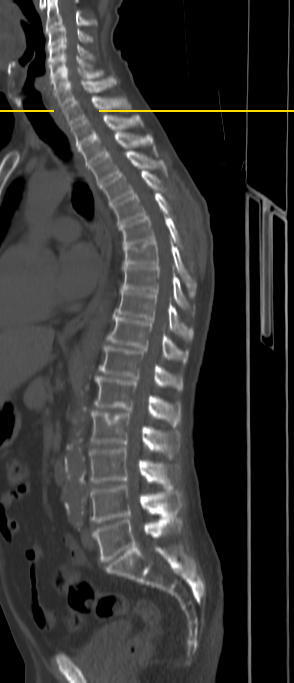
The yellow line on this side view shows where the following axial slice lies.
The slice is at T1.
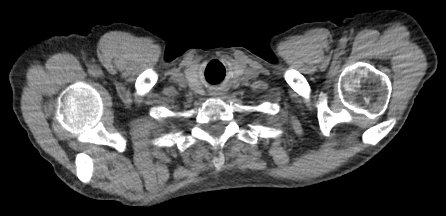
Axial CT, soft-tissue window.
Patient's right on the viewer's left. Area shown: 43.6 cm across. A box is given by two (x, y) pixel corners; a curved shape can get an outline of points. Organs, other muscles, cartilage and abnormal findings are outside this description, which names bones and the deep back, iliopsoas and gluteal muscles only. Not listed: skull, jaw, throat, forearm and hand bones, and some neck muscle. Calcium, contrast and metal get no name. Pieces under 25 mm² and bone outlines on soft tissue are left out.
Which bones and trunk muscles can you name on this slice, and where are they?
[{"structure": "T1", "location": "(196, 99)-(232, 123) and outline (232, 122) (236, 124) (237, 130) (224, 142) (221, 149) (223, 164) (216, 168) (213, 161) (216, 151) (208, 141) (193, 135) (192, 131) (195, 128) (218, 138)"}, {"structure": "part of T2", "location": "(239, 130)-(256, 143) and (177, 136)-(193, 150)"}, {"structure": "left rib 1", "location": "(256, 103)-(278, 114) and (235, 105)-(247, 110)"}, {"structure": "left rib 2", "location": "(250, 125)-(280, 136)"}, {"structure": "right rib 1", "location": "(151, 107)-(174, 119)"}, {"structure": "right rib 2", "location": "(154, 133)-(181, 145)"}, {"structure": "left clavicle", "location": "(285, 70)-(310, 100)"}, {"structure": "right clavicle", "location": "(136, 70)-(156, 95)"}, {"structure": "left humerus", "location": "(339, 62)-(390, 118)"}, {"structure": "right humerus", "location": "(56, 82)-(102, 135)"}, {"structure": "left scapula", "location": "(317, 96)-(353, 134) and (363, 119)-(394, 144)"}, {"structure": "right scapula", "location": "(77, 122)-(125, 150) and (75, 153)-(92, 181)"}, {"structure": "left paraspinal muscles", "location": "(225, 140)-(257, 166)"}, {"structure": "right paraspinal muscles", "location": "(181, 142)-(211, 170)"}]